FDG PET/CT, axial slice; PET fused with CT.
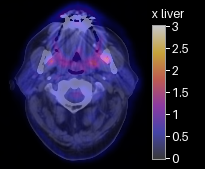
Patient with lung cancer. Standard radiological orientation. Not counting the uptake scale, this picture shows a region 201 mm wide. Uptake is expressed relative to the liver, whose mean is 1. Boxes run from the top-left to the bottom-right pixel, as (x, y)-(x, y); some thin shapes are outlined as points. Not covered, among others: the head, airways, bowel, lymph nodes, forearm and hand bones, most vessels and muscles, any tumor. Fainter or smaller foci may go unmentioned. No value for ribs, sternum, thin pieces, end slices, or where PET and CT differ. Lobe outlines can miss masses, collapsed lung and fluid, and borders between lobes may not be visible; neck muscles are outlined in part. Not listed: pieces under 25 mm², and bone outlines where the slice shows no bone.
Level of the upper cervical spine.
| Structure | Location |
|---|---|
| cervical vertebrae (parts of two levels) | (69, 80)-(79, 88) and (45, 81)-(91, 112) and (95, 82)-(103, 91) |
There is a focus of increased uptake at the level of the upper neck, far left of the midline (peak uptake 1.5 times the liver's mean), at (104, 57)-(107, 60). A focus of increased uptake lies at the level of the upper neck, left of the midline, in front of the spine, at (91, 61)-(95, 64); peak uptake 1.5 times the liver's mean.